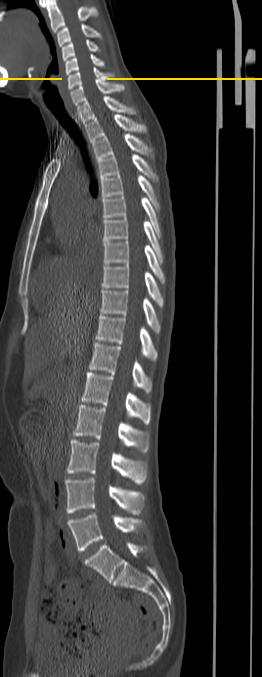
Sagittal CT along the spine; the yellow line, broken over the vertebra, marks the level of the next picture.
The slice is at C6.
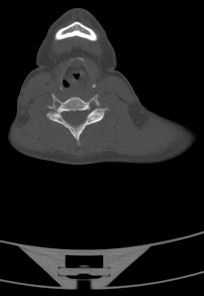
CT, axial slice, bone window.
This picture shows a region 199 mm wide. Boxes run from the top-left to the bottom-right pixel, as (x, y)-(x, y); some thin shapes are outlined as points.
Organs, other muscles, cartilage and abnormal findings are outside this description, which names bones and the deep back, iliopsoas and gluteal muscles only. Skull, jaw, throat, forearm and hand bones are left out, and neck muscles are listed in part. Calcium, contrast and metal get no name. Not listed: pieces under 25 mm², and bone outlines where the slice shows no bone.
C6 vertebra: (48, 95)-(98, 112) and outline (49, 111) (61, 116) (74, 128) (78, 128) (89, 118) (101, 120) (86, 124) (79, 133) (77, 140) (68, 127) (48, 118) (46, 115). Part of C7 at (86, 107)-(108, 118). The left deep back muscles (part) are at (85, 130)-(107, 149). Right deep back muscles (part) at (48, 131)-(68, 146).